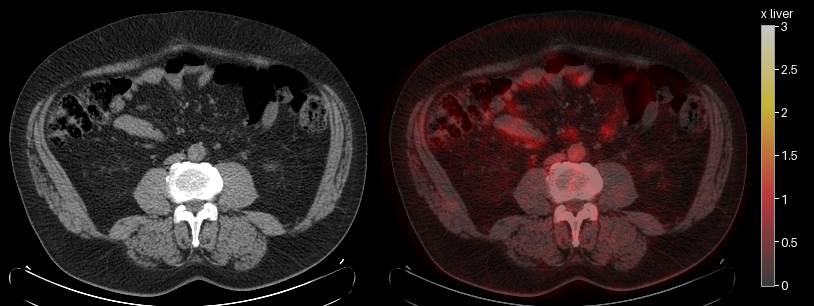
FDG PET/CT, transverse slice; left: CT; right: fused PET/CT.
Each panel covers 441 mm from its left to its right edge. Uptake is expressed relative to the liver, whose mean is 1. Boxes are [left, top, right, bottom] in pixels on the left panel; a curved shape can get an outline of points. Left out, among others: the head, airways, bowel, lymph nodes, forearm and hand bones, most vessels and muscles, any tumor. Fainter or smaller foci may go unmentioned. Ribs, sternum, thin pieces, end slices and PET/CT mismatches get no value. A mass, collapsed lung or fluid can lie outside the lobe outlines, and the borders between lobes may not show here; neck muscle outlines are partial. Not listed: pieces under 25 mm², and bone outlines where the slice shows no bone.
Abdominal level.
On this slice:
Aorta: [188, 143, 204, 160]; about 0.9 x liver
IVC: [167, 154, 184, 162]
Left paraspinal muscles: [202, 218, 262, 263]; about 0.3 x liver
Right paraspinal muscles: [129, 223, 188, 263]; about 0.3 x liver
Left psoas muscle: [220, 163, 253, 206]; about 0.3 x liver
Right psoas muscle: [137, 170, 165, 212]; about 0.3 x liver
Vertebrae (parts of two levels): [169, 163, 221, 200] and [204, 203, 216, 219] and [174, 206, 184, 222] and outline 202,210 206,210 209,216 201,220 197,233 198,242 194,245 192,228 189,222 180,219 180,216 185,211 196,217